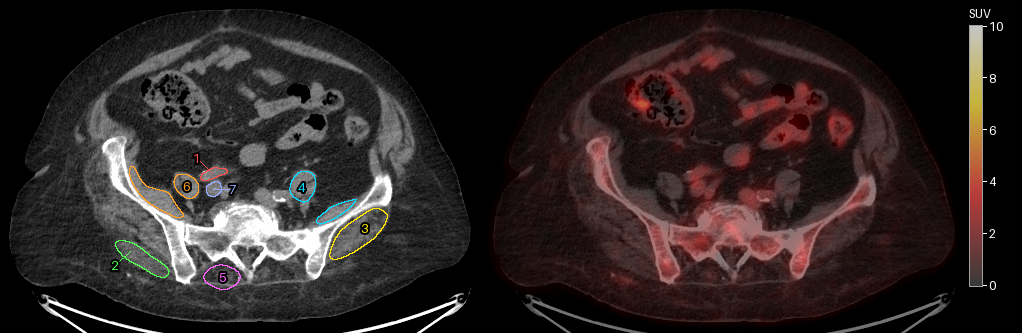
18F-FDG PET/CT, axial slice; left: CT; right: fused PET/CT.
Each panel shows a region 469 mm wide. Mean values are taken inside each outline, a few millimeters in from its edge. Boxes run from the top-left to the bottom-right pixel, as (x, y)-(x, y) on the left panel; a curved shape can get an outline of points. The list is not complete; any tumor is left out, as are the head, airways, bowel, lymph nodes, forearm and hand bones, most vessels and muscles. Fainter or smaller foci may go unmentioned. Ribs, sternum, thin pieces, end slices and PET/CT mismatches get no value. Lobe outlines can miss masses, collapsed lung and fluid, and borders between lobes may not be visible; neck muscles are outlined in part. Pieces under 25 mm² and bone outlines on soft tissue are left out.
Pelvis.
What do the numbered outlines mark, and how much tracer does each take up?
1: right iliac artery
2: right gluteus maximus, SUVmean about 0.7
3: left gluteus medius, SUVmean about 0.6
4: left psoas and iliacus, SUVmean about 0.6
5: right deep back muscles, SUVmean about 0.7
6: right psoas and iliacus, SUVmean about 0.5
7: right iliac vein
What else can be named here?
Left iliac artery: (273, 190)-(291, 201)
Left iliac vein: (255, 188)-(276, 207); SUVmean about 2.1
Left deep back muscles: (255, 264)-(299, 287); SUVmean about 0.6
Right gluteus medius: (94, 188)-(169, 258); SUVmean about 0.6
Left ilium: outline (379, 175) (387, 175) (390, 179) (388, 202) (341, 225) (331, 237) (320, 273) (311, 278) (306, 271) (311, 232) (345, 216) (357, 206) (368, 195); SUVmean about 1.9
Right ilium: outline (119, 136) (125, 140) (123, 157) (132, 186) (149, 204) (184, 225) (183, 244) (195, 269) (187, 283) (176, 279) (161, 224) (117, 189) (111, 180) (103, 145) (108, 139); SUVmean about 1.8
Sacrum: (184, 213)-(310, 278); SUVmean about 1.8
Vertebra: (230, 205)-(272, 218)